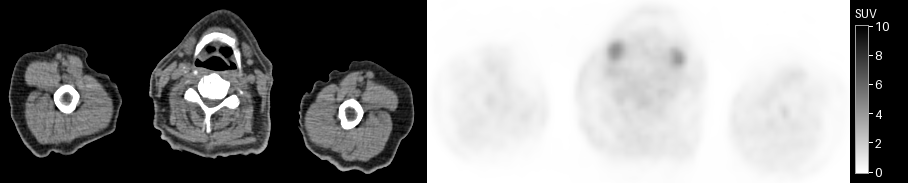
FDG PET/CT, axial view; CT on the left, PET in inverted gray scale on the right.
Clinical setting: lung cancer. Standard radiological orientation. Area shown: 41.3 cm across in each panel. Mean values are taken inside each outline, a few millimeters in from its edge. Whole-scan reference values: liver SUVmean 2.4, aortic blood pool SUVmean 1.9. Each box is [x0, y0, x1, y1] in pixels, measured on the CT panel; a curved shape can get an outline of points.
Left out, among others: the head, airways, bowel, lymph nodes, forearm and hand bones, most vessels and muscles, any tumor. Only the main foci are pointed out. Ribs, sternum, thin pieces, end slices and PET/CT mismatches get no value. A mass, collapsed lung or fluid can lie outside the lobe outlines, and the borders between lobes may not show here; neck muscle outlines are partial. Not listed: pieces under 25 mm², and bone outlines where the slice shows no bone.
Level of the middle cervical spine.
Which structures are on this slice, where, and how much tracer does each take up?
[{"structure": "left humerus", "location": "[339, 99, 362, 129]", "uptake": "SUVmean 1.0"}, {"structure": "right humerus", "location": "[54, 85, 78, 113]", "uptake": "SUVmean 1.1"}, {"structure": "cervical vertebrae (parts of two levels)", "location": "[204, 74, 224, 95] and [198, 82, 228, 98] and outline 190,88 208,108 216,107 230,96 235,96 238,104 234,107 222,105 217,108 209,117 210,130 208,131 205,120 207,115 202,106 197,101 185,97 186,90"}]
Focal uptake in the middle of the neck, right of the midline, in front of the spine, at [183, 44, 194, 58]: peak SUV 4.3 in this picture. A focus of increased uptake lies in the middle of the neck, left of the midline, in front of the spine, at [247, 53, 254, 63]; peak SUV 3.9 in this picture.